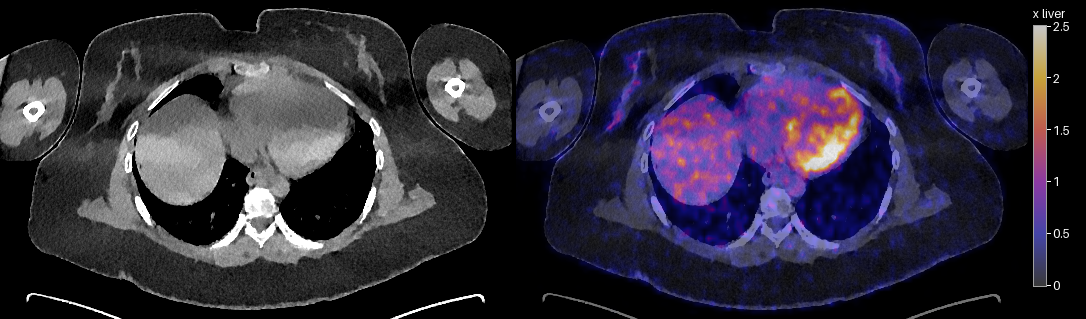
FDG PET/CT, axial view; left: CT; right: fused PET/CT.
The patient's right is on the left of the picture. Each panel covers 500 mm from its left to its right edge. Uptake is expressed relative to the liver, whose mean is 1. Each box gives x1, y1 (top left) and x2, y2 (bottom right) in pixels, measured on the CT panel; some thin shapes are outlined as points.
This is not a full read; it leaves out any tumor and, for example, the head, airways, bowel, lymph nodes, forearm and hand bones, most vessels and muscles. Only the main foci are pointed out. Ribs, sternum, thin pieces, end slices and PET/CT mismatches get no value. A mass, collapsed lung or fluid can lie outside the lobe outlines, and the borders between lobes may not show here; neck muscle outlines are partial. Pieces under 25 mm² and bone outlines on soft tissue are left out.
Level of the lung bases and upper abdomen.
[{"structure": "liver", "location": "x1=135 y1=94 x2=225 y2=205", "uptake": "here 0.9 times the whole liver's mean"}, {"structure": "left lower lobe", "location": "x1=279 y1=157 x2=375 y2=239", "uptake": "mean uptake 0.3 times the liver's"}, {"structure": "right lower lobe", "location": "x1=132 y1=160 x2=248 y2=245", "uptake": "mean uptake 0.3 times the liver's"}, {"structure": "right middle lobe", "location": "x1=156 y1=75 x2=221 y2=105"}, {"structure": "left upper lobe", "location": "x1=336 y1=115 x2=375 y2=162"}, {"structure": "myocardium", "location": "outline 318,92 330,93 344,104 347,126 342,143 319,165 305,171 286,171 269,151 268,135 294,102", "uptake": "mean uptake 1.6 times the liver's"}, {"structure": "right atrium", "location": "x1=223 y1=118 x2=262 y2=157", "uptake": "mean uptake 0.7 times the liver's"}, {"structure": "left ventricle", "location": "x1=275 y1=99 x2=339 y2=161", "uptake": "mean uptake 1.5 times the liver's"}, {"structure": "right ventricle", "location": "x1=232 y1=76 x2=319 y2=135", "uptake": "mean uptake 0.8 times the liver's"}, {"structure": "aorta", "location": "x1=270 y1=177 x2=289 y2=196", "uptake": "mean uptake 0.8 times the liver's"}, {"structure": "inferior vena cava", "location": "x1=232 y1=152 x2=255 y2=162"}, {"structure": "left deep back muscles", "location": "x1=266 y1=236 x2=299 y2=258", "uptake": "mean uptake 0.3 times the liver's"}, {"structure": "right deep back muscles", "location": "x1=221 y1=236 x2=257 y2=258", "uptake": "mean uptake 0.2 times the liver's"}, {"structure": "left humerus", "location": "x1=445 y1=77 x2=466 y2=96", "uptake": "mean uptake 0.3 times the liver's"}, {"structure": "right humerus", "location": "x1=23 y1=100 x2=43 y2=120", "uptake": "mean uptake 0.2 times the liver's"}, {"structure": "sternum", "location": "x1=235 y1=63 x2=267 y2=74"}, {"structure": "vertebrae (parts of two levels)", "location": "x1=244 y1=189 x2=275 y2=233 and x1=249 y1=232 x2=271 y2=246"}, {"structure": "right ribs", "location": "x1=147 y1=81 x2=179 y2=109 and x1=127 y1=121 x2=137 y2=138 and x1=124 y1=153 x2=131 y2=171 and x1=135 y1=196 x2=150 y2=223 and outline 242,213 245,217 245,223 238,234 227,245 211,248 231,232"}, {"structure": "left ribs", "location": "x1=324 y1=81 x2=353 y2=105 and x1=369 y1=118 x2=379 y2=134 and x1=377 y1=150 x2=382 y2=168 and x1=361 y1=187 x2=374 y2=220 and outline 278,214 294,234 322,246 308,248 291,242 275,223"}]